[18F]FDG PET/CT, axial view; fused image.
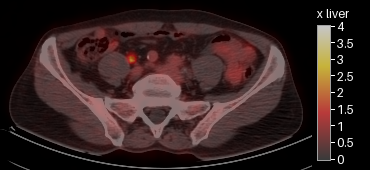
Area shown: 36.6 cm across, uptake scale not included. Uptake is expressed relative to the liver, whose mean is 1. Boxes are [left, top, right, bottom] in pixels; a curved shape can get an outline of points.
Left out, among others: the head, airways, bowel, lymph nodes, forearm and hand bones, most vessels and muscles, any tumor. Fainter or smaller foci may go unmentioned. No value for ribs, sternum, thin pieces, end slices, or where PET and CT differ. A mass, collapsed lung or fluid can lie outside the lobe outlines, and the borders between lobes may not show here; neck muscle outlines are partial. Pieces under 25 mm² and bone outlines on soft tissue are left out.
Pelvic level.
| Structure | Location | Uptake |
|---|---|---|
| left iliac artery | [168, 55, 182, 66] | - |
| right iliac artery | [147, 51, 156, 61] | - |
| left iliac vein | [155, 64, 183, 82] | - |
| right iliac vein | [131, 66, 142, 78] | - |
| left deep back muscles | [162, 125, 188, 148] | mean uptake 0.3 times the liver's |
| right deep back muscles | [125, 124, 151, 146] | mean uptake 0.3 times the liver's |
| left gluteus maximus | [210, 137, 228, 143] | - |
| right gluteus maximus | [69, 123, 104, 143] | - |
| left gluteus medius | outline 277,80 281,83 280,93 271,110 253,123 231,132 213,132 222,119 | mean uptake 0.2 times the liver's |
| right gluteus medius | outline 38,66 90,111 100,122 101,128 96,129 74,120 44,101 35,87 35,69 | mean uptake 0.3 times the liver's |
| left psoas | [191, 56, 221, 87] | mean uptake 0.2 times the liver's |
| left iliacus | outline 261,69 256,81 240,95 227,101 215,99 217,95 239,90 | - |
| right psoas | [99, 53, 128, 83] | mean uptake 0.3 times the liver's |
| right iliacus | outline 64,63 82,80 99,89 101,95 94,96 79,88 64,70 | - |
| left ilium | outline 272,46 282,56 282,74 223,115 211,126 205,138 193,144 192,131 214,104 241,97 258,81 267,65 | mean uptake 0.4 times the liver's |
| right ilium | outline 52,37 60,67 67,78 82,93 101,99 106,111 122,131 123,137 119,146 105,134 104,126 97,116 41,62 42,46 | mean uptake 0.4 times the liver's |
| sacrum | outline 137,92 147,97 175,96 182,102 207,102 209,108 188,119 181,119 175,114 156,137 140,116 128,121 105,105 107,98 131,99 | mean uptake 0.5 times the liver's |
| vertebra | [135, 75, 179, 94] | mean uptake 0.5 times the liver's |